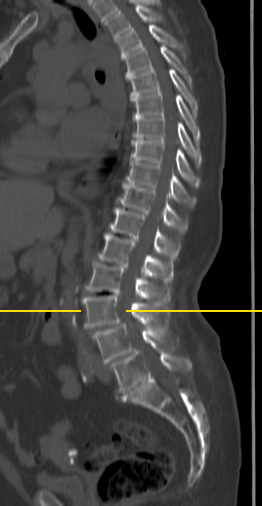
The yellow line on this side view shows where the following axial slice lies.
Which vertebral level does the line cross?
Level: L3.
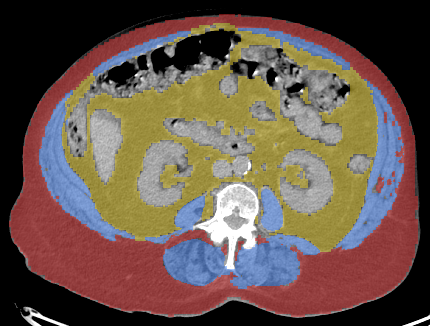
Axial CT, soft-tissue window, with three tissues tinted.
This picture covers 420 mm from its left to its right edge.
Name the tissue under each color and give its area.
Yellow: visceral fat, 266 cm²
Blue: skeletal muscle, 149 cm²
Red: subcutaneous fat, 302 cm²